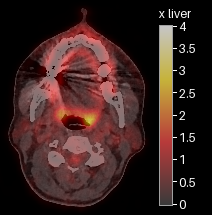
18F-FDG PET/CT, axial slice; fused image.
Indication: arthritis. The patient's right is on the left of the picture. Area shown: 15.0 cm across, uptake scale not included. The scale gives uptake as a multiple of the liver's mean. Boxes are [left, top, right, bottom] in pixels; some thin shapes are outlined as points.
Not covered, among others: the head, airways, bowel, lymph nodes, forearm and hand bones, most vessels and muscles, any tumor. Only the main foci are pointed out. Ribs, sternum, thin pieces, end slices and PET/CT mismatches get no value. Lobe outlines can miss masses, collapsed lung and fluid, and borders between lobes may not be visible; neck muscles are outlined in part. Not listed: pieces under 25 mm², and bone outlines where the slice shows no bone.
Level of the middle cervical spine.
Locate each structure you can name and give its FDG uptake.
[{"structure": "cervical vertebrae (parts of two levels)", "location": "[66, 136, 90, 154] and [48, 141, 56, 146] and [97, 144, 103, 152] and [48, 152, 60, 166] and [88, 158, 103, 169] and [64, 165, 80, 174]", "uptake": "mean uptake 0.6 times the liver's"}]
A focus of increased uptake lies at the level of the middle of the neck, near the midline, in front of the spine, at [55, 107, 98, 127]; peak uptake 3.1 times the liver's mean. Focal uptake at the level of the middle of the neck, over 4 cm in front of the spine, at [51, 90, 55, 100]: peak uptake 1.5 times the liver's mean.